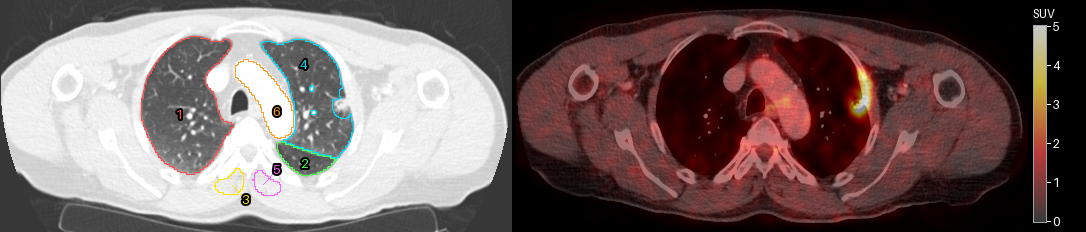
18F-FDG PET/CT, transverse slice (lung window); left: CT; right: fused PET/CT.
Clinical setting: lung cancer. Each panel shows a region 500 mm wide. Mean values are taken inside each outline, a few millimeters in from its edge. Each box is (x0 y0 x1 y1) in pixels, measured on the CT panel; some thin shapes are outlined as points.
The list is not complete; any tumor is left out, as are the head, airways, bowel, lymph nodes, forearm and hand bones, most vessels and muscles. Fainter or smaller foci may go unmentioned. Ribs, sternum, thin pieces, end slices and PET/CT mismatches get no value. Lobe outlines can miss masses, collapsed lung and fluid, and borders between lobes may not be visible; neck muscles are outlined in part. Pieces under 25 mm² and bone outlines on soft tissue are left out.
Thoracic level.
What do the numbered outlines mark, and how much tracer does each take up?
1: right upper lobe, SUVmean about 0.5
2: left lower lobe, SUVmean about 0.5
3: right deep back muscles, SUVmean about 0.8
4: left upper lobe, SUVmean about 0.6
5: left deep back muscles, SUVmean about 0.8
6: aorta, SUVmean about 1.6
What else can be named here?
Left humerus: (418 70 448 107); SUVmean about 0.3
Right humerus: (52 65 81 100); SUVmean about 0.8
Left scapula: outline 387,131 400,133 395,146 374,162 360,182 344,194 327,199 331,194 343,192 365,174; SUVmean about 0.8
Right scapula: outline 109,129 113,132 117,147 129,169 156,190 159,196 134,179 121,159 103,146 99,132; SUVmean about 0.8
Sternum: (219 21 269 34)
Vertebrae (parts of two levels): (232 118 265 144) and (220 148 243 178) and (254 150 277 178) and (240 164 256 175); SUVmean about 1.1
Right ribs: (146 36 179 74) and (135 122 148 152) and outline 228,138 233,144 231,154 211,180 198,183 198,177 219,157 and (161 170 179 183)
Left ribs: (323 44 350 78) and (349 125 360 154) and outline 267,141 270,142 271,150 276,158 296,176 299,181 297,183 287,182 280,176 264,153 263,147 and (317 173 336 186)
Focal uptake in the chest, left of the midline, next to the left upper lobe, at (334 71 355 116): peak over SUV 5, where the scale ends.